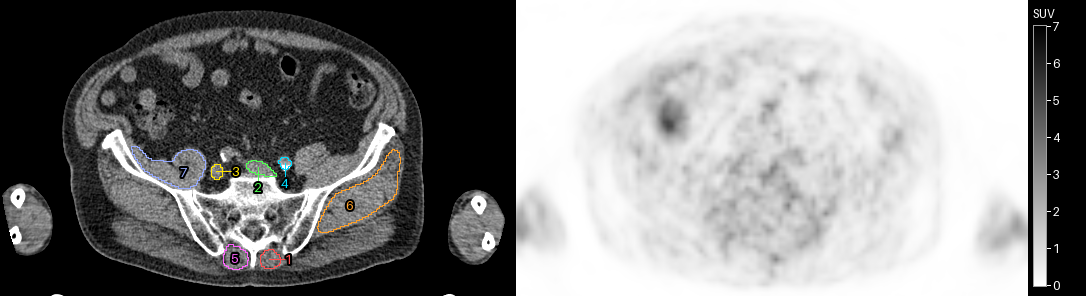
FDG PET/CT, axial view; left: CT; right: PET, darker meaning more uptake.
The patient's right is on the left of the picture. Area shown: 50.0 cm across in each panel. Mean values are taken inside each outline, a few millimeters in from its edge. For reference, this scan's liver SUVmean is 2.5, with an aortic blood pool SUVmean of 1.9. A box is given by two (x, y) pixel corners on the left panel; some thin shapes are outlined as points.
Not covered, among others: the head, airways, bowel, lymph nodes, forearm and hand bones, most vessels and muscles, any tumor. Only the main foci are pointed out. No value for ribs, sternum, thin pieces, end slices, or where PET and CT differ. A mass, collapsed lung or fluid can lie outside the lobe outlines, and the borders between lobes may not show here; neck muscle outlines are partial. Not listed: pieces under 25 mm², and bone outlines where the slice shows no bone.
Pelvic level.
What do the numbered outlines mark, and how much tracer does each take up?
1: left paraspinal muscles, mean SUV 1.4
2: left iliac vein, mean SUV 2.6, similar to the liver
3: right iliac vein
4: left iliac artery
5: right paraspinal muscles, mean SUV 0.8
6: left gluteus medius, mean SUV 0.8
7: right iliopsoas muscle, mean SUV 1.1
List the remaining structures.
Right iliac artery: (220, 147)-(234, 160)
Left gluteus maximus: (300, 218)-(391, 266); mean SUV 0.6
Right gluteus maximus: (112, 217)-(205, 268); mean SUV 0.8
Right gluteus medius: (101, 164)-(182, 229); mean SUV 0.7
Left iliopsoas muscle: (295, 132)-(373, 185); mean SUV 1.1
Left iliac bone: outline (378, 123) (387, 124) (394, 132) (380, 149) (376, 163) (364, 174) (335, 186) (323, 201) (305, 245) (296, 253) (284, 254) (289, 235) (308, 203) (308, 190) (327, 186) (359, 166) (371, 149); mean SUV 1.8
Right iliac bone: outline (115, 129) (120, 129) (126, 146) (144, 172) (177, 189) (191, 190) (194, 206) (217, 243) (212, 242) (211, 246) (215, 252) (220, 246) (219, 253) (214, 256) (208, 253) (194, 239) (170, 191) (127, 171) (111, 148) (103, 148) (103, 141); mean SUV 1.5
Sacrum: (192, 177)-(307, 265); mean SUV 1.8
Further areas of uptake in the abdomen or pelvis: (146, 115)-(158, 130); SUV up to 5.0 here.